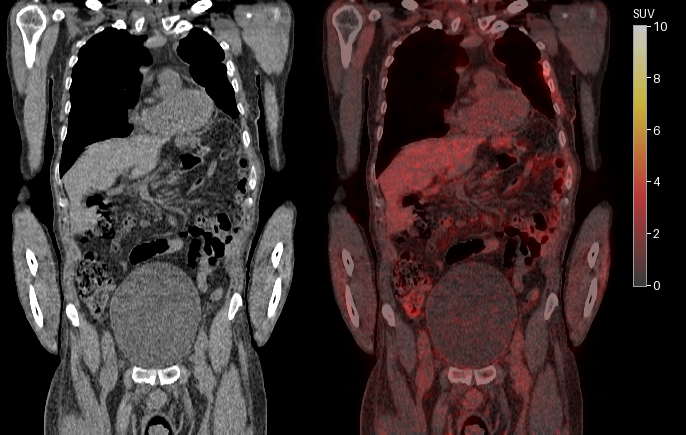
18F-FDG PET/CT, coronal view; CT on the left, PET fused with CT on the right.
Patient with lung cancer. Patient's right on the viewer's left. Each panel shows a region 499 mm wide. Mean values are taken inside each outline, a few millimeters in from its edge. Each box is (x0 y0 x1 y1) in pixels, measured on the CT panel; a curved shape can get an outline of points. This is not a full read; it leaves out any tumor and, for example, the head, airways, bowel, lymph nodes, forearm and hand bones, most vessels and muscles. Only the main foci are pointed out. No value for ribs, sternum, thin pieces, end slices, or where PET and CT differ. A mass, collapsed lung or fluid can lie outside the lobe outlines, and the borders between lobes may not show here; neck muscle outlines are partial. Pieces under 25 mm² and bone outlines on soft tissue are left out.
The plane lies in the middle of the trunk.
The bladder is at (108 261 199 368), SUV up to 2.4 here. The gallbladder is at (87 187 94 194). Liver, (63 135 168 233), mean SUV 2.2. Lower lobe of the right lung, outline 72,127 97,127 114,136 90,141 82,145 76,150 75,158 71,164 60,175 63,142 67,136 68,129, mean SUV 0.2. Middle lobe of the right lung (68 86 138 136): mean SUV 0.3. Upper lobe of the left lung, (176 30 238 117), mean SUV 0.4. Upper lobe of the right lung (70 30 150 95): mean SUV 0.4. The pancreas is at outline 162,161 167,161 170,168 158,171 152,181 142,183 136,194 129,196 128,187 156,171, mean SUV 1.1. The stomach with its contents is at (173 135 199 147), mean SUV 2.5. Heart muscle (172 88 213 128): mean SUV 1.2. Right atrium (127 101 144 126): mean SUV 1.2. Left ventricle (181 94 207 123): mean SUV 1.5. The right ventricle is at (143 81 188 134), mean SUV 1.6. Aorta at (140 67 146 76). The left external iliac or femoral artery is at (199 330 207 350). The left femoral artery is at (208 367 210 376). Right external iliac or femoral artery (101 332 111 359): mean SUV 1.6. Right femoral artery: (100 366 106 381). Left external iliac or femoral vein (194 341 205 378): mean SUV 1.6. Right external iliac or femoral vein (106 341 116 381): mean SUV 1.3. The portal or splenic vein is at (141 184 146 188) and (122 171 128 173). Pulmonary artery (158 69 179 81): mean SUV 1.4. Left iliopsoas muscle, (208 302 230 370), mean SUV 0.8. Right iliopsoas muscle, (79 321 100 370), mean SUV 0.7. The left pubis is at (158 366 179 383), mean SUV 1.3. Left iliac bone (228 292 240 318): mean SUV 0.8. The right pubis is at (132 367 155 383), mean SUV 1.6. Right iliac bone, (67 304 78 325), mean SUV 0.9. Left clavicle, (192 0 210 12) and (162 17 178 29), mean SUV 1.3. Right clavicle (86 0 100 8) and (136 19 142 31): mean SUV 0.9. Left humerus at (275 11 277 16). Right humerus, (16 4 45 68), mean SUV 0.5. Right scapula (53 9 62 20) and (33 0 37 3): mean SUV 0.8. The right ribs are at (112 21 125 29) and (95 28 103 33) and (77 41 84 46) and (70 56 77 66) and (65 79 70 89) and (65 103 69 113) and (61 127 66 140) and (56 165 59 183). The left ribs are at (178 22 191 31) and (203 28 210 35) and (220 43 227 50) and (227 62 232 76) and (232 81 237 91) and (238 105 242 113) and (243 131 248 145) and (250 167 255 186).